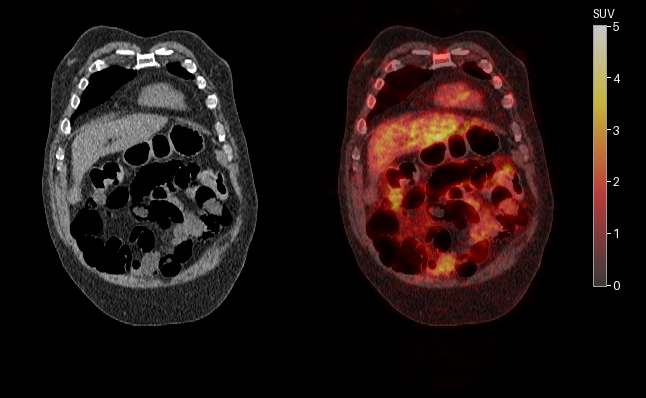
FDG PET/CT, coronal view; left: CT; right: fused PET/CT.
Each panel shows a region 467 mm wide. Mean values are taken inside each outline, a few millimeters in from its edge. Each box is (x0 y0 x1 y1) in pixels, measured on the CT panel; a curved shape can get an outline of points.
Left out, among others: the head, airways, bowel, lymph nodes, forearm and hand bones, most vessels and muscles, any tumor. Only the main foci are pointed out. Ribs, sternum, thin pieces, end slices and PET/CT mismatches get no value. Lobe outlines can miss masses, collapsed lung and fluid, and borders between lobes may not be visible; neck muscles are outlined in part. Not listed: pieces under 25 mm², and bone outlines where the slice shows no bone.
The plane lies in the front part of the trunk.
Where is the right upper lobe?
At (91 68 134 78).
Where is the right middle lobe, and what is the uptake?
Outline 117,73 134,73 134,76 127,82 121,83 105,100 75,115 71,121 71,116 78,110 82,94 86,91 90,79 108,77; SUVmean 0.3.
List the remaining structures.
Left ribs: (200 77 204 87) and (211 96 216 106)
Stomach: (122 124 204 166); SUVmean 0.5; in or next to it: peak SUV 4.6 in this picture
Left upper lobe: (167 64 193 78)
Liver: outline 131,115 163,116 166,121 161,129 146,140 118,151 100,155 81,175 78,184 80,200 72,204 68,200 68,193 75,181 71,162 73,139 90,122 104,120 105,118 107,120 120,120; SUVmean 2.4
Sternum: (136 53 154 68)
Right ribs: (89 60 99 70) and (79 79 87 87) and (71 96 79 108) and (61 118 69 132)
Right ventricle: (141 83 183 108); SUVmean 2.1